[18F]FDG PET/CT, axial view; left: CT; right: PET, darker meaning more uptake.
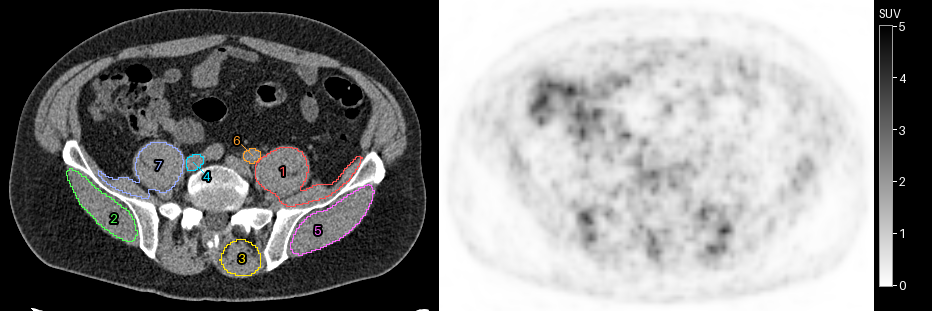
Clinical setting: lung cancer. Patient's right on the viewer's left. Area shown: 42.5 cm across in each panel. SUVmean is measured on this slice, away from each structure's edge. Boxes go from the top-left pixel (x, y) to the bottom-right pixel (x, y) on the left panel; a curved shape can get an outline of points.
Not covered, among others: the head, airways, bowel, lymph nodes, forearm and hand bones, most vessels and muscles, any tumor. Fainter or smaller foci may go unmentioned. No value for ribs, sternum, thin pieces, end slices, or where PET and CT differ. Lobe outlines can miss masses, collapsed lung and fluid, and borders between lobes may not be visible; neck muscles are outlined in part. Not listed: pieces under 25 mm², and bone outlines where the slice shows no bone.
Pelvic level.
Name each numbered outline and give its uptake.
1: left iliopsoas, SUVmean 0.7
2: right gluteus medius, SUVmean 0.7
3: left deep back muscles, SUVmean 0.7
4: right iliac vein, SUVmean 1.7
5: left gluteus medius, SUVmean 0.6
6: left iliac artery
7: right iliopsoas, SUVmean 0.9
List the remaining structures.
Right iliac artery: (203, 144) to (222, 158)
Left iliac vein: (226, 156) to (249, 176); SUVmean 1.5
Right deep back muscles: (161, 230) to (206, 272); SUVmean 0.8
Left ilium: outline (370, 151) (374, 151) (382, 161) (385, 170) (382, 180) (347, 190) (331, 203) (304, 213) (289, 234) (285, 260) (267, 270) (264, 250) (278, 211) (309, 207) (334, 196) (355, 175); SUVmean 1.7
Right ilium: outline (70, 139) (77, 142) (86, 163) (107, 185) (126, 196) (152, 204) (158, 219) (154, 258) (139, 246) (138, 222) (129, 205) (99, 186) (83, 170) (64, 161) (62, 150); SUVmean 1.9
Sacrum: (223, 202) to (272, 230) and (159, 204) to (200, 223); SUVmean 1.3
Vertebra: (187, 165) to (248, 193); SUVmean 1.9